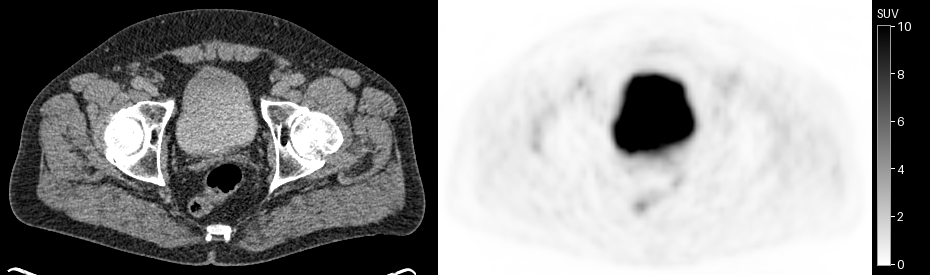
PET/CT with FDG, axial slice; left: CT; right: PET, darker meaning more uptake.
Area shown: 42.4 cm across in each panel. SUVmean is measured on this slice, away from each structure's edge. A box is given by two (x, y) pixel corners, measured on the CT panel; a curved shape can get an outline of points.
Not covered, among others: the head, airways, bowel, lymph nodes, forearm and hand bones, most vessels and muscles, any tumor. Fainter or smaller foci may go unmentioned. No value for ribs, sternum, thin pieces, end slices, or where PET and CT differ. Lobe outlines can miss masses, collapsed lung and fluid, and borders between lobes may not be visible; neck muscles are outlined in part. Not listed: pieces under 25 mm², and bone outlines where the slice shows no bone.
Pelvis.
Urinary bladder (177, 67)-(256, 152): peak above SUV 10, the top of the scale. Left external iliac or femoral artery: (289, 74)-(305, 85). The right external iliac or femoral artery is at (131, 77)-(145, 88). Left external iliac or femoral vein at (272, 80)-(290, 96). The right external iliac or femoral vein is at (145, 83)-(157, 96). The left gluteus maximus is at (241, 175)-(401, 248), SUVmean 0.6. Right gluteus maximus, (43, 178)-(190, 245), SUVmean 0.6. Left gluteus medius at (349, 169)-(371, 182). Right gluteus medius (40, 120)-(87, 180): SUVmean 0.8. Left gluteus minimus: outline (358, 124) (362, 126) (361, 150) (350, 162) (337, 166) (351, 148) (357, 134). The right gluteus minimus is at outline (77, 120) (82, 123) (83, 131) (97, 153) (113, 166) (113, 171) (98, 168) (78, 148) (72, 136), SUVmean 0.9. The left iliopsoas is at (300, 77)-(347, 106), SUVmean 1.0. Right iliopsoas (84, 80)-(134, 105): SUVmean 0.8. Left hip bone around the acetabulum (260, 98)-(322, 191): SUVmean 0.8. Right hip bone around the acetabulum, (108, 100)-(173, 185), SUVmean 0.6. Sacrum: (206, 224)-(231, 239). The left femur is at (290, 111)-(343, 159), SUVmean 0.5. Right femur (103, 118)-(142, 154): SUVmean 0.4.